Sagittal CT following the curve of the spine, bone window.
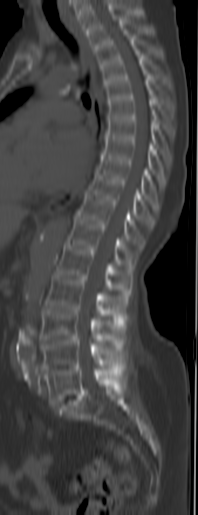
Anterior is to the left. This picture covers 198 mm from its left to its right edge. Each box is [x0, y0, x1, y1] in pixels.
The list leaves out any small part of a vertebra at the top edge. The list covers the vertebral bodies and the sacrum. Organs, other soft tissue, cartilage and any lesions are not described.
Vertebral levels from the top down:
- C7: [74, 0, 89, 11] (cut by the top edge)
- T1: [80, 15, 100, 29]
- T2: [89, 30, 109, 49]
- T3: [96, 48, 117, 64]
- T4: [102, 65, 126, 81]
- T5: [107, 80, 131, 99]
- T6: [109, 105, 134, 119]
- T7: [108, 120, 136, 139]
- T8: [105, 140, 133, 159]
- T9: [98, 160, 129, 179]
- T10: [90, 179, 122, 199]
- T11: [80, 199, 113, 224]
- T12: [70, 224, 100, 249]
- L1: [57, 248, 92, 275]
- L2: [48, 280, 82, 309]
- L3: [41, 313, 77, 339]
- L4: [43, 345, 79, 365]
- L5: [47, 370, 81, 399]
- Sacrum and coccyx: [60, 390, 160, 504]